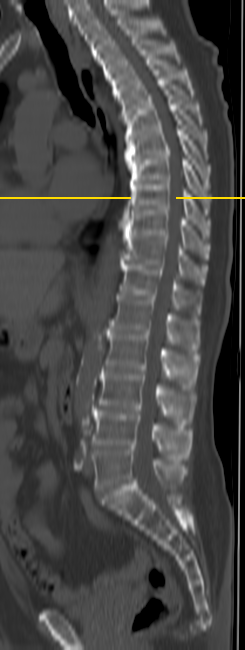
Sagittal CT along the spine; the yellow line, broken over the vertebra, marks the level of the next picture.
The line runs through the body of T9.
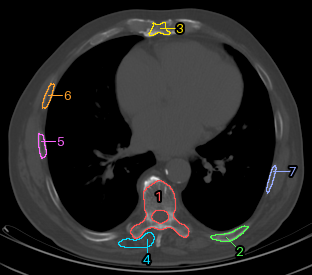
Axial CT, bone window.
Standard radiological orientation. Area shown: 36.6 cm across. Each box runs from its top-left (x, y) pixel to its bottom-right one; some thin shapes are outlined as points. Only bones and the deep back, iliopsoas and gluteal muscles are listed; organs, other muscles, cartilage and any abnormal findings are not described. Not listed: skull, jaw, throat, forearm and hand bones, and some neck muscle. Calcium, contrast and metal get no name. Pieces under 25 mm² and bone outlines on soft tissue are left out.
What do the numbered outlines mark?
1: T9 vertebra
2: left 9th rib
3: sternum
4: right deep back muscles
5: right 7th rib
6: right 6th rib
7: left 8th rib
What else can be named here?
Part of T8: (156, 234) to (161, 246)
Left 6th rib: (256, 65) to (271, 89)
Left 7th rib: (274, 113) to (282, 139)
Right 5th rib: (78, 40) to (92, 52)
Right 8th rib: (46, 179) to (59, 209)
Right 9th rib: (83, 231) to (118, 241)
Left deep back muscles: (163, 232) to (202, 250)